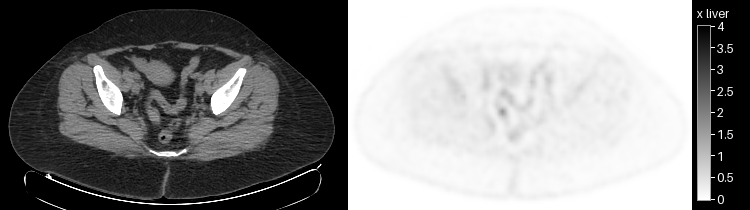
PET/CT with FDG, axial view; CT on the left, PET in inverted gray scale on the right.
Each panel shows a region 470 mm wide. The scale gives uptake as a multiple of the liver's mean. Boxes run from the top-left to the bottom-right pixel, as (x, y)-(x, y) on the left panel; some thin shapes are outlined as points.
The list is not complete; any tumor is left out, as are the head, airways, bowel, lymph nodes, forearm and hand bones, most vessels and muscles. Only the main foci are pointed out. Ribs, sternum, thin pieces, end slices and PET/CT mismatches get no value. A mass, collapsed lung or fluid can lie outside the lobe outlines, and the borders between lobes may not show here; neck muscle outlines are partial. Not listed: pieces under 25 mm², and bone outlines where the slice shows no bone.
Pelvis.
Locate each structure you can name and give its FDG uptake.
Anatomy and uptake:
Left external iliac artery: (198, 75)-(201, 80)
Right external iliac artery: (133, 72)-(139, 79)
Left external iliac vein: (195, 83)-(203, 94)
Right external iliac vein: (132, 82)-(139, 93)
Left gluteus maximus: (192, 119)-(271, 160); mean uptake 0.2 times the liver's
Right gluteus maximus: (60, 113)-(145, 157); mean uptake 0.3 times the liver's
Left gluteus medius: (223, 70)-(275, 124); mean uptake 0.2 times the liver's
Right gluteus medius: (59, 69)-(89, 115); mean uptake 0.3 times the liver's
Left gluteus minimus: outline (254, 69) (260, 71) (251, 90) (240, 104) (232, 109) (231, 106) (243, 86) (246, 75); mean uptake 0.2 times the liver's
Right gluteus minimus: outline (82, 67) (90, 71) (93, 87) (104, 110) (93, 104) (84, 91) (80, 72); mean uptake 0.3 times the liver's
Left iliopsoas: (201, 58)-(246, 91); mean uptake 0.2 times the liver's
Right iliopsoas: outline (92, 57) (107, 62) (120, 72) (128, 73) (132, 78) (131, 84) (126, 89) (120, 90) (100, 66) (91, 62); mean uptake 0.3 times the liver's
Left ilium: (211, 69)-(245, 114); mean uptake 0.4 times the liver's
Right ilium: (93, 66)-(121, 114); mean uptake 0.6 times the liver's
Coccyx or lowest sacrum: (150, 150)-(185, 156)